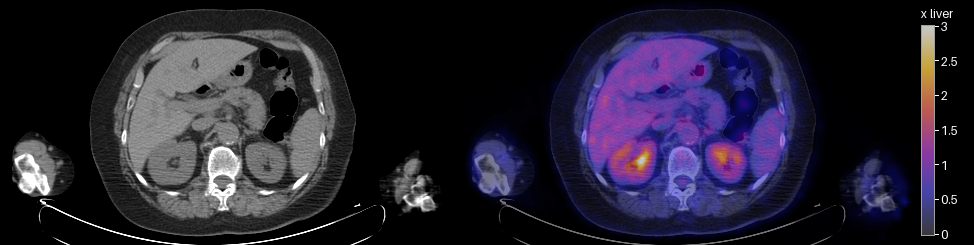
18F-FDG PET/CT, transverse slice; left: CT; right: fused PET/CT.
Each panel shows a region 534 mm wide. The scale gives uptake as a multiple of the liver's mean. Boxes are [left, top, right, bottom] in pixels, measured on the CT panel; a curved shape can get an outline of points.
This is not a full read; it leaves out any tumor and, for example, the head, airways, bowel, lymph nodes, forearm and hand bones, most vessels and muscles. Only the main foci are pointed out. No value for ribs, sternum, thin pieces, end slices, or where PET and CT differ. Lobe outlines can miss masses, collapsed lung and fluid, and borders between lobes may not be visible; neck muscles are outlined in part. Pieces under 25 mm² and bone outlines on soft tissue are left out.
Abdominal level.
Left adrenal: [244, 128, 256, 134]. The left kidney is at [246, 142, 284, 182], about 1.4 x liver. The right kidney is at [148, 140, 196, 183], about 1.5 x liver. Liver, outline 209,38 229,38 255,46 256,49 244,55 213,81 185,93 175,91 172,96 167,97 170,108 183,109 192,114 192,119 185,130 155,146 138,171 129,155 129,123 148,73 164,57 173,42, mean uptake on this slice 1.0 times the whole liver's mean. Pancreas, [218, 87, 265, 128], about 0.8 x liver. Spleen, [289, 108, 320, 176], about 0.8 x liver. Stomach with its contents [216, 60, 252, 86]: about 1.0 x liver. Aorta, [218, 122, 238, 143], about 0.9 x liver. IVC: [192, 117, 214, 130]. Portal or splenic vein at [169, 99, 219, 110] and [232, 101, 241, 105]. The left paraspinal muscles are at [229, 191, 282, 214], about 0.4 x liver. Right paraspinal muscles, [162, 192, 216, 216], about 0.4 x liver. The left humerus is at [405, 196, 417, 205]. Right humerus, [16, 154, 48, 193], about 0.1 x liver. Vertebrae (parts of two levels) [205, 147, 238, 195] and [229, 182, 235, 191] and [212, 188, 232, 210]: about 0.8 x liver. Right ribs at [127, 98, 132, 108] and [122, 130, 125, 143] and [136, 173, 145, 184] and [165, 191, 177, 195]. Left ribs: [320, 133, 324, 146] and [293, 174, 307, 188] and [260, 191, 274, 194].
On PET there is increased uptake at [257, 153, 264, 160], in or next to the left kidney (up to 2.2 x liver). Increased uptake in or close to the right kidney lies at [174, 152, 188, 169]; peak above the display maximum of 3 x liver.